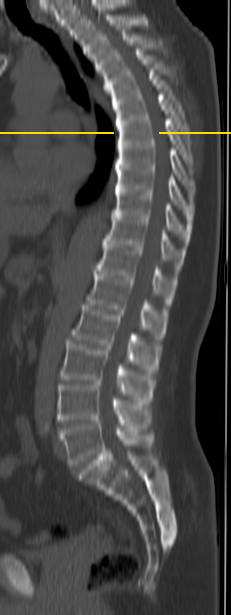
The yellow line on this side view shows where the following axial slice lies.
Level: T7.
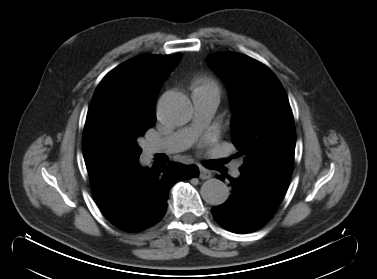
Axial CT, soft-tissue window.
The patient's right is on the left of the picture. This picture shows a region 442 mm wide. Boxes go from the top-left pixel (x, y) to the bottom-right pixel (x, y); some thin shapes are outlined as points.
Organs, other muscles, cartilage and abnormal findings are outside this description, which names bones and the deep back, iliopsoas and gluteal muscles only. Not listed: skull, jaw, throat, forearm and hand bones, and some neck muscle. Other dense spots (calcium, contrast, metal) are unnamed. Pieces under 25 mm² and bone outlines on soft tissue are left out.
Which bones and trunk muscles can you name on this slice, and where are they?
| Structure | Location |
|---|---|
| part of T6 | (186, 235) to (190, 243) |
| T7 vertebra | (173, 183) to (203, 216) and (168, 222) to (206, 233) |
| left 4th rib | (247, 52) to (269, 66) |
| left 5th rib | (289, 94) to (297, 119) |
| left 6th rib | (295, 141) to (302, 162) |
| left 7th rib | (285, 177) to (297, 206) |
| left 8th rib | outline (205, 214) (212, 224) (227, 232) (238, 235) (259, 232) (264, 232) (264, 234) (251, 240) (224, 238) (209, 225) |
| right 4th rib | (96, 64) to (115, 84) |
| right 5th rib | (79, 106) to (86, 127) |
| right 6th rib | (77, 154) to (86, 179) |
| right 7th rib | outline (83, 193) (88, 195) (99, 212) (103, 223) (108, 228) (100, 223) (92, 214) |
| sternum | (164, 38) to (200, 52) |
| left scapula | outline (332, 165) (333, 173) (331, 177) (318, 188) (311, 199) (307, 200) (307, 197) (314, 189) (317, 181) (330, 170) |
| right scapula | outline (42, 169) (55, 178) (59, 189) (74, 205) (67, 204) (58, 190) (45, 180) (42, 175) |
| left deep back muscles | (194, 232) to (227, 249) |
| right deep back muscles | (154, 230) to (184, 249) |